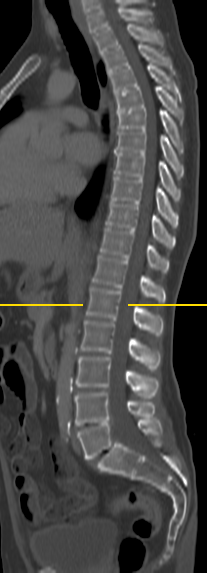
The yellow line on this side view shows where the following axial slice lies.
Level: L1.
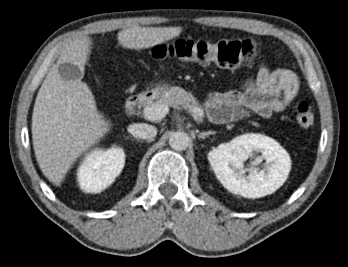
Transverse CT slice, soft-tissue window.
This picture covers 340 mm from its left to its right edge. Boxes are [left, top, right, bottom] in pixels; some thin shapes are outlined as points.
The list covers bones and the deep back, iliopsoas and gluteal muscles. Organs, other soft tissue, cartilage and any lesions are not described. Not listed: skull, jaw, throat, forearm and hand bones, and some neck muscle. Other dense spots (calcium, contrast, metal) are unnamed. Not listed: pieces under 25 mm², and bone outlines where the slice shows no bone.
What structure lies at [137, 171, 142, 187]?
Right psoas.
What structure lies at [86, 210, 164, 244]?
Right deep back muscles.
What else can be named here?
Right 10th rib: [22, 128, 27, 147]
Left deep back muscles: [177, 206, 245, 246]
Right 12th rib: [88, 211, 115, 218]
Right 11th rib: [40, 183, 55, 199]
Left 9th rib: [311, 82, 319, 89]
Left 10th rib: [320, 131, 326, 150]
Left 12th rib: [231, 213, 255, 216]
L1 vertebra: [133, 151, 202, 210]
Left 11th rib: [288, 188, 302, 202]